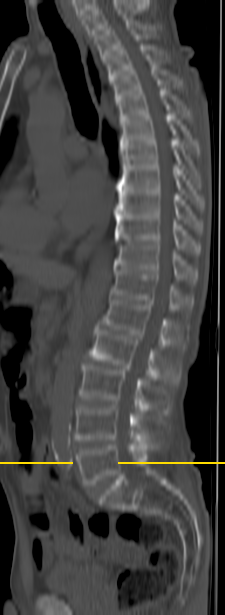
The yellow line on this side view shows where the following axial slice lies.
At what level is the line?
Level: L5.
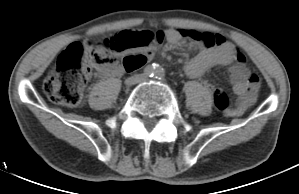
Transverse CT slice, soft-tissue window.
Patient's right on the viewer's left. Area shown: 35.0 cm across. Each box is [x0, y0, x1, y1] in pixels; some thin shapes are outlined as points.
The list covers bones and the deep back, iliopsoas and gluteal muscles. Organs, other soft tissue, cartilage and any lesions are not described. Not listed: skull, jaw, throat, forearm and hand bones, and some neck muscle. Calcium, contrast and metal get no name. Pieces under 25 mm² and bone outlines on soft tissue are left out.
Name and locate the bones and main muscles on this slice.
[{"structure": "L5 vertebra", "location": "[120, 81, 183, 122] and outline 136,120 147,133 158,125 164,125 170,139 162,142 152,139 149,142 148,155 145,156 145,141 127,135 131,124"}, {"structure": "left ilium", "location": "outline 272,95 277,98 275,109 238,128 217,135 200,150 193,164 186,162 185,148 203,129 239,124"}, {"structure": "right ilium", "location": "outline 24,79 29,81 38,98 49,109 69,120 95,124 110,147 109,158 101,160 94,144 81,131 55,115 23,101 19,87"}, {"structure": "sacrum", "location": "[166, 122, 175, 136] and [106, 119, 115, 128] and [122, 119, 131, 131]"}, {"structure": "left deep back muscles", "location": "[151, 147, 183, 175]"}, {"structure": "right deep back muscles", "location": "[112, 137, 141, 173]"}, {"structure": "left gluteus medius", "location": "outline 261,116 265,116 266,121 253,137 214,153 203,153 204,148 212,141"}, {"structure": "right gluteus medius", "location": "outline 32,107 83,135 92,145 92,150 85,151 52,133 33,114"}, {"structure": "left psoas", "location": "[184, 82, 211, 114]"}, {"structure": "right psoas", "location": "[89, 79, 120, 108]"}, {"structure": "right iliacus", "location": "[56, 109, 82, 119]"}]